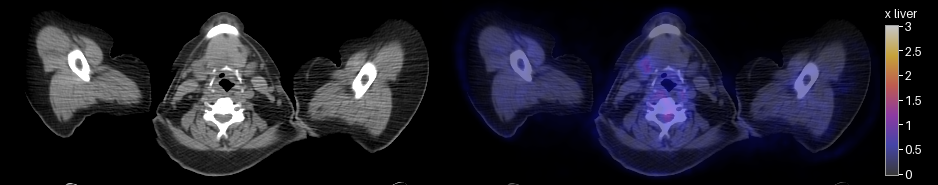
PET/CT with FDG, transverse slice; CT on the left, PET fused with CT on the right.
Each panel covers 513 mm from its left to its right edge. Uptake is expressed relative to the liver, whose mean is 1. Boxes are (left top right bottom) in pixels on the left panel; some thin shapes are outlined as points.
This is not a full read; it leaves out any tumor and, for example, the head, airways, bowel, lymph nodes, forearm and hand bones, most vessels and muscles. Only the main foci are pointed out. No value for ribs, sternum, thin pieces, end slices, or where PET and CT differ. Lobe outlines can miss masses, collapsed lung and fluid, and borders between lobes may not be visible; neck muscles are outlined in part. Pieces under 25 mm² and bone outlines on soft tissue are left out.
Level of the middle cervical spine.
[{"structure": "left paraspinal muscles (part)", "location": "(230 127 247 142)"}, {"structure": "left humerus", "location": "(354 64 376 97)", "uptake": "about 0.4 x liver"}, {"structure": "right humerus", "location": "(68 50 88 80)", "uptake": "about 0.4 x liver"}, {"structure": "cervical vertebrae (parts of two levels)", "location": "(218 98 228 103) and (203 100 242 139)"}]